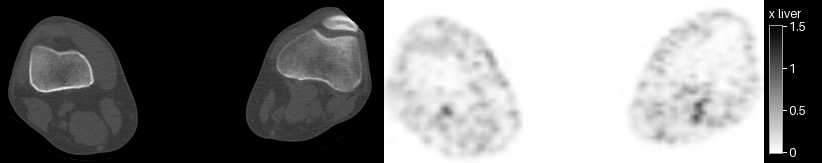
[18F]FDG PET/CT, axial view (bone window); CT on the left, PET in inverted gray scale on the right.
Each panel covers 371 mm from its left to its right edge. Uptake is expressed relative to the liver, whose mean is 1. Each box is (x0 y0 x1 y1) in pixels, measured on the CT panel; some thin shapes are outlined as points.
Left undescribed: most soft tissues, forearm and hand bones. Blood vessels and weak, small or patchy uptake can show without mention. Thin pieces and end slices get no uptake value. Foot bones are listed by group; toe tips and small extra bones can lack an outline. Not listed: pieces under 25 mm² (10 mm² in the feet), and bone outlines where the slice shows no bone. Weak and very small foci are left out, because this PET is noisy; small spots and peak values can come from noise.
Thighs.
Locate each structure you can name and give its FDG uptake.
On this slice:
- Left femur: (276 29 362 92); mean uptake 0.1 times the liver's
- Right femur: (28 45 93 92); mean uptake 0.1 times the liver's
- Left patella: (322 14 357 31); mean uptake 0.1 times the liver's